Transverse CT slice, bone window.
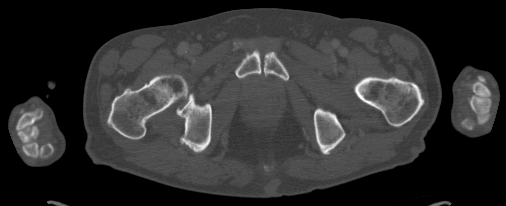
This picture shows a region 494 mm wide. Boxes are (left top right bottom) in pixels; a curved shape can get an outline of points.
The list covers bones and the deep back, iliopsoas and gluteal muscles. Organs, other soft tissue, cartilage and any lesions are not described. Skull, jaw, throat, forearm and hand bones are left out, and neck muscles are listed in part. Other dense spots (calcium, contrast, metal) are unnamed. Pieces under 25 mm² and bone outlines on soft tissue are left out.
Pelvic level.
Left ischium at (314 106 345 155). Left pubic bone at (263 49 288 81). The right ischium is at (180 102 211 151). The right pubic bone is at (234 49 261 78) and (232 42 244 50). Left femur at (353 75 424 127). Right femur at (107 73 189 139). The left gluteus maximus is at (286 132 401 178). Right gluteus maximus: (123 142 248 184). Left iliopsoas at (349 48 379 70). Right iliopsoas: (145 49 174 70).